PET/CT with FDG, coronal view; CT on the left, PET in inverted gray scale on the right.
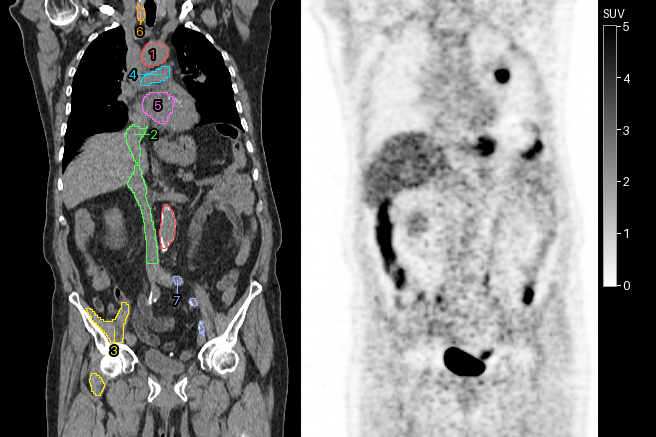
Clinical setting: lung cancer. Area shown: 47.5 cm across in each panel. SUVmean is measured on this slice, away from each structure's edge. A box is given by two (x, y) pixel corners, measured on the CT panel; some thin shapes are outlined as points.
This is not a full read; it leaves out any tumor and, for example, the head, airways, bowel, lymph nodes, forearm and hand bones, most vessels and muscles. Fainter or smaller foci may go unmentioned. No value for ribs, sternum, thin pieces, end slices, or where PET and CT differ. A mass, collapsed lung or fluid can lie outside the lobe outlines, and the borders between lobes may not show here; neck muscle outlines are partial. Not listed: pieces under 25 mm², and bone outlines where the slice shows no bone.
The plane lies in the middle of the trunk.
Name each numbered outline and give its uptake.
1: aorta, SUVmean 1.6
2: inferior vena cava, SUVmean 1.6
3: right iliopsoas, SUVmean 1.4
4: pulmonary artery, SUVmean 1.9
5: left atrium, SUVmean 1.6
6: right thyroid lobe, SUVmean 1.5
7: left iliac artery
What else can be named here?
Urinary bladder: (145, 349)-(184, 374); peak above SUV 5, the top of the scale
Right kidney: (105, 208)-(122, 247)
Liver: (62, 133)-(136, 207) and (140, 146)-(148, 173); SUVmean 3.0
Left lower lobe: (201, 101)-(242, 128); SUVmean 0.5
Right lower lobe: outline (76, 113) (109, 114) (126, 121) (123, 127) (118, 130) (95, 132) (84, 138) (78, 149) (73, 152) (73, 157) (62, 170) (67, 122) (71, 114); SUVmean 0.5
Right middle lobe: (71, 90)-(126, 119); SUVmean 0.5
Left upper lobe: (171, 28)-(233, 112); SUVmean 0.7
Right upper lobe: (72, 26)-(125, 95); SUVmean 0.5
Pancreas: (182, 173)-(192, 181)
Stomach: (158, 135)-(195, 166); SUVmean 3.6; in or next to it: peak above SUV 5, the top of the scale
Left thyroid lobe: (156, 0)-(164, 20); SUVmean 1.9
Myocardium: outline (179, 94) (186, 94) (194, 101) (198, 117) (190, 127) (182, 128) (181, 130) (170, 130) (166, 126) (181, 124) (189, 115) (187, 105) (183, 100) (177, 98); SUVmean 1.9
Right atrium: (129, 105)-(147, 127); SUVmean 1.6
Left ventricle: (166, 99)-(188, 125); SUVmean 2.1
Right iliac artery: (148, 283)-(157, 303) and (124, 332)-(130, 338); SUVmean 1.4
Left iliac vein: (156, 270)-(172, 286)
Left external iliac or femoral vein: (197, 334)-(203, 344)
Right common iliac vein: (147, 270)-(155, 282)
Right external iliac or femoral vein: (126, 336)-(135, 346)
Portal and splenic vein: (177, 173)-(181, 177)
Left gluteus medius: (255, 298)-(269, 352); SUVmean 1.3
Left gluteus minimus: (242, 302)-(257, 357); SUVmean 1.1
Right gluteus minimus: (73, 309)-(86, 344); SUVmean 1.1
Left iliopsoas: outline (198, 287) (206, 294) (215, 313) (226, 313) (248, 287) (244, 305) (238, 309) (223, 331) (214, 337) (207, 337) (202, 322) (196, 295) and (229, 371)-(242, 395); SUVmean 1.5
Left ilium and acetabulum: outline (251, 281) (257, 281) (261, 285) (261, 290) (249, 300) (244, 318) (237, 328) (233, 344) (217, 351) (210, 368) (202, 368) (198, 361) (199, 351) (207, 341) (223, 335) (236, 313) (245, 305); SUVmean 1.3
Left pubic bone: (173, 377)-(186, 400); SUVmean 1.4
Right ilium and acetabulum: outline (73, 291) (78, 294) (78, 301) (81, 307) (101, 330) (106, 340) (109, 343) (122, 343) (135, 354) (137, 358) (136, 367) (129, 372) (124, 372) (112, 357) (100, 352) (95, 344) (93, 334) (83, 322) (79, 309) (69, 299); SUVmean 1.0
Right pubic bone: (148, 377)-(159, 400); SUVmean 1.2
Left clavicle: (180, 0)-(191, 18)
Right clavicle: (100, 6)-(112, 14); SUVmean 1.0
Left femur: (212, 347)-(237, 374) and (241, 433)-(246, 436); SUVmean 0.6
Right femur: (100, 354)-(120, 376); SUVmean 0.7
Right humerus: (45, 0)-(77, 25); SUVmean 0.7
Right scapula: (82, 9)-(84, 12)
Right ribs: (105, 23)-(118, 31) and (89, 34)-(96, 40) and (77, 51)-(83, 59) and (69, 68)-(73, 76) and (66, 86)-(70, 95) and (65, 103)-(70, 113) and (60, 124)-(65, 136) and (59, 148)-(62, 160) and (58, 178)-(61, 188)
Left ribs: (185, 23)-(198, 31) and (205, 34)-(212, 42) and (221, 53)-(228, 59) and (229, 68)-(234, 76) and (232, 84)-(236, 93) and (236, 101)-(241, 112) and (241, 118)-(247, 130) and (246, 143)-(251, 153) and (254, 169)-(257, 179)
There is a focus of increased uptake in the left lung field, in or next to the left upper lobe (peak above SUV 5, the top of the scale), at (194, 69)-(207, 82). A focus of increased uptake lies in the lower chest or upper abdomen, left of the midline, at (224, 141)-(240, 158); peak above SUV 5, the top of the scale.
There is increased uptake outside the named organs at (222, 287)-(231, 303) and (95, 268)-(102, 288) (highest among them: peak above SUV 5, the top of the scale). Uptake is also increased at (76, 199)-(92, 265) and (180, 353)-(188, 357) (highest among them: peak above SUV 5, the top of the scale).